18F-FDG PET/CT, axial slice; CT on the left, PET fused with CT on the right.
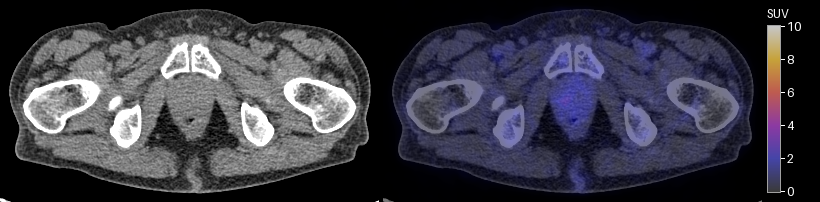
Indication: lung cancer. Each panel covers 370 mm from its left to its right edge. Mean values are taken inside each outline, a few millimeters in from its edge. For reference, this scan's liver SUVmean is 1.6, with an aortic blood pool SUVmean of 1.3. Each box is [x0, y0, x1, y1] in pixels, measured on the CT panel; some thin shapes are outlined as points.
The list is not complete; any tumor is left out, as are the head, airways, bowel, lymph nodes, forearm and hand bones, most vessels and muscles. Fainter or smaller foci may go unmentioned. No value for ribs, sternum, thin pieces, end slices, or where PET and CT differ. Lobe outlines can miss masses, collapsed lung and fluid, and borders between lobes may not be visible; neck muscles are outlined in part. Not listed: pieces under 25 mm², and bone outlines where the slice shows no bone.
Pelvis.
Structures:
Left femoral artery: [263, 42, 272, 51]
Right femoral artery: [110, 45, 118, 54]
Left gluteus maximus: [211, 136, 332, 175]; mean SUV 0.5
Right gluteus maximus: [40, 136, 175, 177]; mean SUV 0.5
Left iliopsoas muscle: [277, 48, 306, 71]; mean SUV 0.7
Right iliopsoas muscle: [74, 50, 105, 72]; mean SUV 0.6
Left ischium: [240, 102, 273, 146]; mean SUV 1.0
Left pubis: [191, 42, 219, 78]; mean SUV 1.2
Right ischium: [110, 105, 141, 148]; mean SUV 1.1
Right pubis: [160, 42, 187, 78]; mean SUV 1.3
Left femur: [282, 77, 355, 132]; mean SUV 0.4
Right femur: [23, 78, 102, 133]; mean SUV 0.4